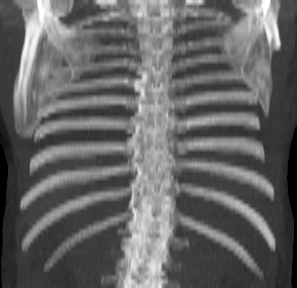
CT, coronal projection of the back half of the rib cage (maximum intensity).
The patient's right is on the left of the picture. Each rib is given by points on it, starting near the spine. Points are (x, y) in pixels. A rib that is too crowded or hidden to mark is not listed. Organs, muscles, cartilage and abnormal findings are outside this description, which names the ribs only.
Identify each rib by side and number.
Right 1st rib: (118, 7)
Left 1st rib: (175, 6) (195, 5)
Right 2nd rib: (123, 18) (82, 24)
Left 2nd rib: (181, 17) (222, 16)
Right 3rd rib: (125, 34) (105, 33)
Left 3rd rib: (183, 28) (203, 24) (225, 26)
Right 4th rib: (127, 49) (106, 49)
Left 4th rib: (185, 47) (205, 43)
Right 5th rib: (127, 62) (106, 66)
Left 5th rib: (186, 62) (206, 58)
Right 6th rib: (126, 81) (105, 83) (85, 86)
Left 6th rib: (185, 81) (206, 76) (227, 76)
Right 7th rib: (125, 99) (104, 101) (83, 102)
Left 7th rib: (183, 102) (204, 97) (225, 97)
Right 8th rib: (124, 123) (103, 122) (82, 122)
Left 8th rib: (182, 122) (203, 120) (224, 118)
Right 9th rib: (123, 147) (102, 147) (82, 150)
Left 9th rib: (181, 143) (202, 143) (223, 145)
Right 10th rib: (124, 168) (104, 172) (83, 177)
Left 10th rib: (182, 164) (203, 165) (224, 170)
Right 11th rib: (125, 191) (104, 195) (83, 202)
Left 11th rib: (183, 189) (204, 193) (224, 200)
Right 12th rib: (123, 216) (101, 226) (79, 236)
Left 12th rib: (181, 219) (201, 227) (220, 237)